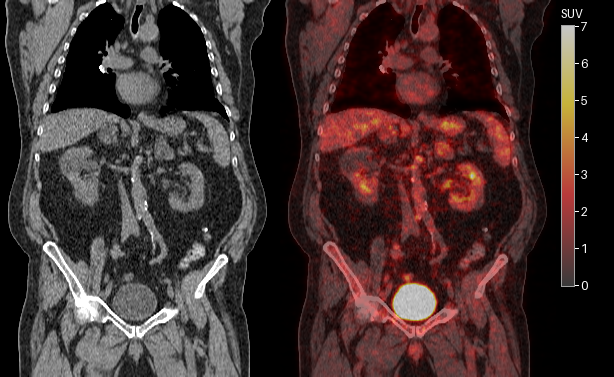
PET/CT with FDG, coronal slice; CT on the left, PET fused with CT on the right.
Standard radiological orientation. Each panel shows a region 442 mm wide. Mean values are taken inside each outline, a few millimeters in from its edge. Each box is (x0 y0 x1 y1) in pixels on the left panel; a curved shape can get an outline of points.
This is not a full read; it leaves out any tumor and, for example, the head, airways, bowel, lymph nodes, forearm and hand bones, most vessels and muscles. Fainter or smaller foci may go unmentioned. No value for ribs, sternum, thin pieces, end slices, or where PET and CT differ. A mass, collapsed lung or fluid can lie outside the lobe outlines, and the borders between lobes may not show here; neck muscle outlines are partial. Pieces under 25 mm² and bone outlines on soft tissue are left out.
The plane lies in the middle of the trunk.
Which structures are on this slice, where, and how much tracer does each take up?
Left adrenal gland at (155 148 167 158). Right adrenal gland at (97 126 115 143). Urinary bladder (112 285 156 320): peak over SUV 7, where the scale ends. Left kidney (169 163 203 211): SUVmean about 2.6, similar to the liver. The right kidney is at (60 146 97 203), SUVmean about 1.5, below the liver. The liver is at (41 109 118 151) and (121 122 128 132), SUVmean about 2.3. The left lower lobe is at (160 94 227 119), SUVmean about 0.1, well below the liver. Right lower lobe, (51 69 129 117), SUVmean about 0.6, well below the liver. Right middle lobe at outline 93,64 99,64 99,72 105,73 107,76 97,74 96,71 92,70 91,68 88,70 65,70 65,68 82,68 83,66 92,66. Left upper lobe (157 6 213 100): SUVmean about 0.5, well below the liver. Right upper lobe (66 4 123 68): SUVmean about 0.5, well below the liver. Spleen (191 113 229 166): SUVmean about 2.2, similar to the liver. The stomach is at (146 116 184 136), SUVmean about 2.8; in or next to it: peak SUV 4.7 in this picture. Left atrium (118 71 154 102): SUVmean about 1.4, below the liver. Aorta (129 156 147 215) and (140 24 157 38): SUVmean about 1.8, below the liver. Left iliac artery outline 143,212 150,214 154,226 165,244 166,254 159,260 157,257 161,252 161,248 157,240 152,239 143,220 and (157 276 170 282) and (146 257 149 262): SUVmean about 1.5, below the liver. Right iliac artery: (112 244 120 258). Right external iliac or femoral artery at (99 289 105 293). The right common iliac artery is at (138 214 140 218). The left common iliac vein is at (131 223 140 235). The left external iliac or femoral vein is at (167 283 173 297). Right common iliac vein (121 223 131 243): SUVmean about 1.6, below the liver. The right external iliac or femoral vein is at (100 283 110 297). The inferior vena cava is at (119 184 134 222). Portal and splenic vein at (197 146 207 151). Pulmonary artery (105 56 130 68) and (141 47 156 63): SUVmean about 1.2, below the liver. The right gluteus medius is at (40 266 50 295), SUVmean about 0.9. The left gluteus minimus is at (214 270 221 277). The right gluteus minimus is at (49 259 64 295), SUVmean about 0.8. The left iliopsoas is at (175 259 213 327), SUVmean about 1.1. Right iliopsoas, (62 238 105 293) and (62 317 75 340), SUVmean about 0.9. The left pubic bone is at outline 162,308 177,308 177,312 165,322 158,322 152,325 144,332 142,337 136,337 136,326 145,323, SUVmean about 2.0. Left ilium outline 220,253 226,255 227,262 223,263 212,277 207,279 201,295 194,297 197,285 211,271 214,261: SUVmean about 1.6. Right hip bone, outline 47,240 54,242 62,260 78,279 84,292 98,296 119,319 133,326 134,335 132,337 127,337 110,320 105,320 104,322 91,320 88,311 76,305 65,274 43,248 43,244, SUVmean about 1.8. The right femur is at (76 306 89 320). Right scapula at (48 0 57 3). Right ribs: (96 0 105 5) and (80 13 87 20) and (71 28 75 35) and (63 43 67 50) and (58 56 62 63) and (54 69 59 76) and (49 84 54 93) and (43 103 48 113) and (37 126 41 134) and (35 154 38 158). Left ribs at (172 2 182 8) and (190 15 196 20) and (200 26 205 33) and (206 41 210 48) and (208 53 213 61) and (211 68 217 76) and (216 84 220 95) and (224 105 229 115) and (230 133 234 140) and (232 156 236 164).
Increased uptake in or close to the left kidney lies at (166 180 170 187) and (189 173 195 179); highest among them: peak over SUV 7, where the scale ends. Increased uptake in or close to the right kidney lies at (81 184 88 190); peak SUV 4.8 in this picture.